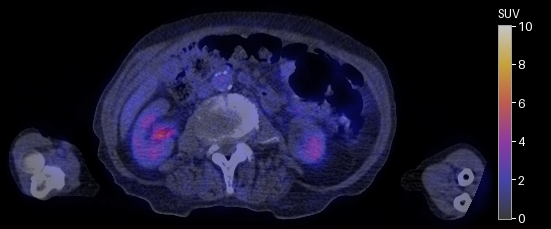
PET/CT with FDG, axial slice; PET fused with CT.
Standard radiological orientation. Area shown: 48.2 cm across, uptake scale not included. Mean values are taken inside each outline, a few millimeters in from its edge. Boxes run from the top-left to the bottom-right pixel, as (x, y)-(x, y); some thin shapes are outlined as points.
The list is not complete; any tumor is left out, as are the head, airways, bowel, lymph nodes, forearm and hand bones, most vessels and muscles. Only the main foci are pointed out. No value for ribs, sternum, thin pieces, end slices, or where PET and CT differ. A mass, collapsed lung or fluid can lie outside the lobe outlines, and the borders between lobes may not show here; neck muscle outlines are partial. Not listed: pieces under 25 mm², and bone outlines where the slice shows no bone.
Abdomen.
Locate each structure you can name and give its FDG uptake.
On this slice:
Gallbladder: (162, 64)-(178, 79)
Left kidney: (289, 117)-(324, 163); SUVmean 2.2
Right kidney: (132, 99)-(173, 166); SUVmean 2.5
Liver: outline (159, 64) (162, 65) (161, 78) (155, 92) (139, 107) (122, 135) (120, 116) (123, 107) (151, 68); SUVmean 1.7
Aorta: (211, 71)-(233, 90); SUVmean 2.1
Inferior vena cava: (197, 84)-(213, 96)
Left deep back muscles: (237, 153)-(287, 201); SUVmean 0.7
Right deep back muscles: (169, 164)-(222, 198); SUVmean 0.8
Left psoas: (259, 114)-(276, 136)
Right psoas: (179, 117)-(196, 152); SUVmean 0.8
Vertebrae (parts of two levels): (213, 96)-(255, 136) and (262, 137)-(278, 143) and (237, 142)-(253, 159) and (206, 145)-(218, 155) and outline (237, 150) (241, 151) (245, 158) (239, 161) (233, 170) (232, 192) (228, 193) (225, 174) (220, 165) (214, 163) (213, 154) (219, 153) (228, 160); SUVmean 1.1
On PET there is increased uptake at (155, 129)-(170, 138), in or next to the right kidney (peak SUV 5.2 in this picture).